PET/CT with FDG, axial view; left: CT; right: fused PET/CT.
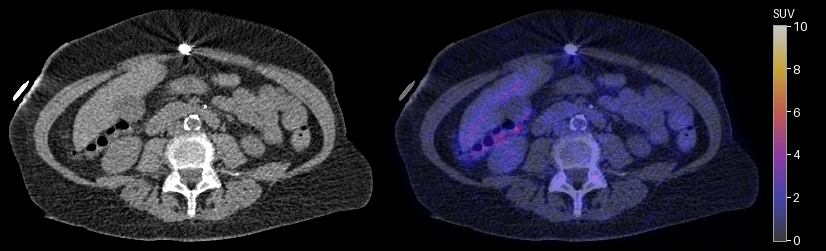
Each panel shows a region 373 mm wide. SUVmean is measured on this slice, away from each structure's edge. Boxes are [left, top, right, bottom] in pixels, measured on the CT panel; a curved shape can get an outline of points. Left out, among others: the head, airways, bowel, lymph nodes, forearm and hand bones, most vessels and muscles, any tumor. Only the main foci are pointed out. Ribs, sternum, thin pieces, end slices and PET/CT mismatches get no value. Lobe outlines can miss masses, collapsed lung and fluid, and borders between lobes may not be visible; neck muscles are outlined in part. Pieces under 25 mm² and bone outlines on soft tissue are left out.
Abdominal level.
Gallbladder, [117, 96, 144, 120], mean SUV 1.3. Left kidney: [242, 136, 264, 155]. Right kidney, [102, 136, 141, 172], mean SUV 1.9. Liver, outline 153,64 164,68 161,80 142,95 122,96 116,102 121,116 115,123 97,133 88,143 74,146 72,131 80,107 117,77, mean SUV 1.8. Stomach with its contents, [171, 77, 204, 92], mean SUV 0.8. The aorta is at [183, 114, 199, 129]. IVC at [168, 121, 182, 133]. Left paraspinal muscles, [200, 179, 258, 220], mean SUV 0.7. Right paraspinal muscles [123, 185, 184, 220]: mean SUV 0.7. Left psoas muscle [214, 134, 244, 166]: mean SUV 1.0. The right psoas muscle is at [139, 139, 164, 170], mean SUV 0.7. The vertebrae (parts of two levels) are at [163, 134, 219, 190] and [226, 171, 238, 175] and outline 203,179 212,182 213,187 196,194 195,212 188,213 188,198 184,193 171,190 169,187 179,181 186,190 192,191 197,189 197,185.